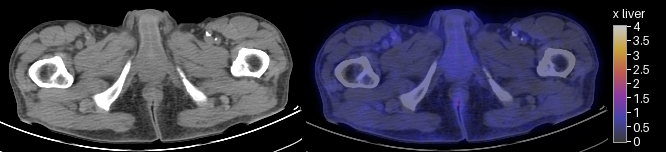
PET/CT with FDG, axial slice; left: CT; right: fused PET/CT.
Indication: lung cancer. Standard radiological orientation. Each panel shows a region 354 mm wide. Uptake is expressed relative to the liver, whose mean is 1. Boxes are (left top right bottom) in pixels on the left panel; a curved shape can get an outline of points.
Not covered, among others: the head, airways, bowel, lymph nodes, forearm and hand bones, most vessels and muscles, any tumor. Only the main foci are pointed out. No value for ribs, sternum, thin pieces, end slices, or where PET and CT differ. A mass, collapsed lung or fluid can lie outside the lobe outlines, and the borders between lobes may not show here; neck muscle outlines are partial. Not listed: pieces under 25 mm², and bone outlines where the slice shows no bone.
Pelvis.
[{"structure": "left gluteus maximus", "location": "outline 258,87 266,87 272,93 271,102 263,108 208,125 186,127 179,121 179,116 184,111 227,108", "uptake": "mean uptake 0.4 times the liver's"}, {"structure": "right gluteus maximus", "location": "(27 98 132 130)", "uptake": "mean uptake 0.4 times the liver's"}, {"structure": "left inferior pubic (ischiopubic) ramus and ischium", "location": "outline 178,69 189,83 204,95 204,100 196,101 190,95"}, {"structure": "right inferior pubic (ischiopubic) ramus and ischium", "location": "outline 128,62 129,68 116,97 107,109 98,106 94,96 111,87", "uptake": "mean uptake 0.4 times the liver's"}, {"structure": "left femur", "location": "(232 48 269 76)", "uptake": "mean uptake 0.3 times the liver's"}, {"structure": "right femur", "location": "(29 56 72 87)", "uptake": "mean uptake 0.3 times the liver's"}]